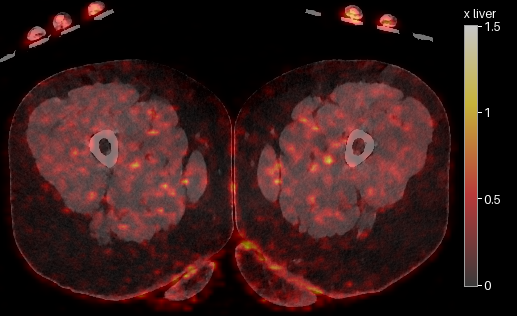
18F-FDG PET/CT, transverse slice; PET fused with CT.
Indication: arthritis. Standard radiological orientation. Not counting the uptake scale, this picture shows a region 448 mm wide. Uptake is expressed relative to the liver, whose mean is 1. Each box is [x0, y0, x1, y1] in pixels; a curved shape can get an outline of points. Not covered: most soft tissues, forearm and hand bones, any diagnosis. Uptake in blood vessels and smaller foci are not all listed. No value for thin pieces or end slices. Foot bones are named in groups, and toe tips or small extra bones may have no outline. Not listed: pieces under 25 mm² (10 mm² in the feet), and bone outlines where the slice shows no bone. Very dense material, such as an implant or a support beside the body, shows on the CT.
Thigh level.
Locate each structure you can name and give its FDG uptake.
Left femur [344, 127, 374, 166]: mean uptake 0.2 times the liver's. Right femur [89, 127, 118, 166]: mean uptake 0.1 times the liver's.